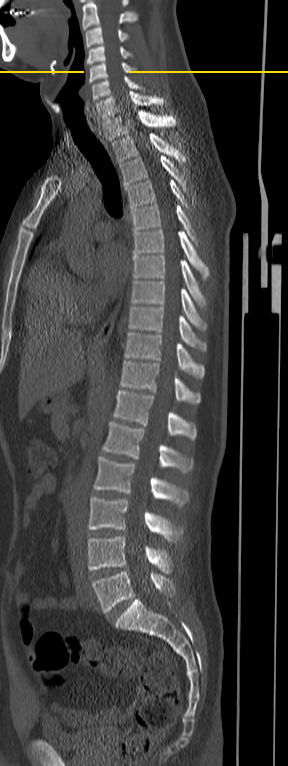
Sagittal CT along the spine; the yellow line, broken over the vertebra, marks the level of the next picture.
The slice is at C5.
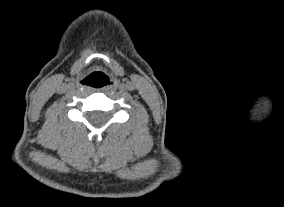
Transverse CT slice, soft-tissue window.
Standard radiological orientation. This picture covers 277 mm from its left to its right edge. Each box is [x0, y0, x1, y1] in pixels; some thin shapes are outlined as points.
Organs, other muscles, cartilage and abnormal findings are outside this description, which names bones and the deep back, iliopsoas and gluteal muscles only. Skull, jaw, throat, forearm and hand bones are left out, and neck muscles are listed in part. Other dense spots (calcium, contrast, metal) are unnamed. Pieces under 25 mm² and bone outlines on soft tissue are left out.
C5 vertebra: [67, 93, 129, 111] and outline 70,110 74,110 76,115 80,113 95,129 102,129 110,119 120,118 124,113 128,115 128,118 125,121 112,121 107,124 100,133 100,140 98,140 97,134 93,134 89,138 92,130 82,120 72,120 69,117.